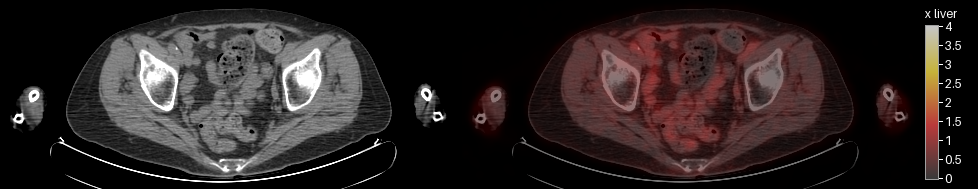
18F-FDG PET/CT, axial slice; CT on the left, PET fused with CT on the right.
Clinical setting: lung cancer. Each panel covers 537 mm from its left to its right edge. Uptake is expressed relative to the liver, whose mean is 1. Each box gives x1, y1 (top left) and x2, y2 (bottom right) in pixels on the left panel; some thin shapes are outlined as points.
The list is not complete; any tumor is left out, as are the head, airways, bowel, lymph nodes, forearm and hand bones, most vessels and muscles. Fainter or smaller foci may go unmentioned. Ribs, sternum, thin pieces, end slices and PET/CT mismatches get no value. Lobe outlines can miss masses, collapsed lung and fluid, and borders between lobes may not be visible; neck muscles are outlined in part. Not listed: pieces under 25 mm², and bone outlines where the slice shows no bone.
Pelvis.
Left external iliac or femoral artery: x1=284 y1=43 x2=294 y2=52. The right external iliac or femoral artery is at x1=168 y1=44 x2=177 y2=53. Left external iliac or femoral vein: x1=275 y1=51 x2=285 y2=64. Right external iliac or femoral vein at x1=175 y1=52 x2=182 y2=64. Left gluteus maximus, outline 354,101 355,116 348,124 316,134 277,156 263,157 262,152 266,148 307,120 332,113, mean uptake 0.3 times the liver's. Right gluteus maximus outline 107,102 133,112 192,144 205,162 199,162 175,148 120,127 109,117: mean uptake 0.3 times the liver's. Left gluteus medius x1=312 y1=48 x2=358 y2=113: mean uptake 0.3 times the liver's. The right gluteus medius is at x1=100 y1=51 x2=133 y2=107 and x1=146 y1=114 x2=154 y2=119, mean uptake 0.4 times the liver's. Left gluteus minimus outline 330,49 335,51 333,81 323,98 310,106 321,83 326,68 326,54: mean uptake 0.4 times the liver's. The right gluteus minimus is at outline 126,49 132,53 132,68 148,102 139,98 124,78 121,63, mean uptake 0.4 times the liver's. The left iliopsoas is at x1=283 y1=36 x2=327 y2=63, mean uptake 0.4 times the liver's. The right iliopsoas is at x1=134 y1=37 x2=175 y2=66, mean uptake 0.5 times the liver's. Left ilium and acetabulum x1=283 y1=49 x2=320 y2=110: mean uptake 0.2 times the liver's. The right ilium and acetabulum are at x1=139 y1=50 x2=177 y2=110, mean uptake 0.3 times the liver's. The coccyx or lowest sacrum is at x1=208 y1=157 x2=254 y2=171.